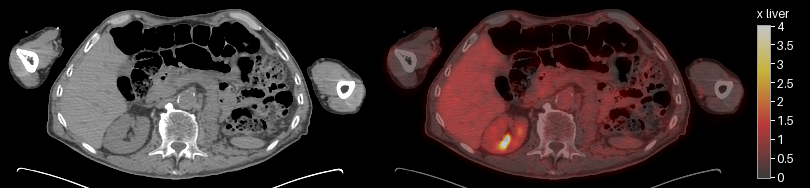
18F-FDG PET/CT, transverse slice; CT on the left, PET fused with CT on the right.
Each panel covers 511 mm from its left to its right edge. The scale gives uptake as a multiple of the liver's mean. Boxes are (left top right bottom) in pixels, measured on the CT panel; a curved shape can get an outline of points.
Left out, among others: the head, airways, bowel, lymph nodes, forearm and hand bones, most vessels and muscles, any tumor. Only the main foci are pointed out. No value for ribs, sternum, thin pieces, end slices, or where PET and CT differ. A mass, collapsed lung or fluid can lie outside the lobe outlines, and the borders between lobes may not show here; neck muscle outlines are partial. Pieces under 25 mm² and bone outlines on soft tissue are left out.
The slice passes through the abdomen.
Right kidney, (105 116 149 153), about 1.4 x liver. Liver (61 33 130 149): here 1.0 times the whole liver's mean. The pancreas is at outline 197,72 208,75 217,82 218,111 215,116 213,116 207,108 206,89 203,84 196,79 192,79 188,75 181,75 174,78 174,76 184,74 192,75, about 0.7 x liver. Spleen (229 135 264 148): about 0.7 x liver. Stomach with its contents (173 43 243 82): about 0.3 x liver. Aorta (176 90 196 109): about 0.8 x liver. The IVC is at (145 87 170 103), about 0.8 x liver. Portal or splenic vein at (175 76 192 83). The left paraspinal muscles are at (182 156 228 173), about 0.3 x liver. Right paraspinal muscles, (128 156 173 172), about 0.4 x liver. Right psoas muscle: (152 132 158 143). Left humerus (336 80 354 98): about 0.2 x liver. Right humerus, (16 49 38 72), about 0.2 x liver. Vertebra (149 109 206 157): about 0.5 x liver. Right ribs at (85 33 96 51) and (68 65 72 75) and (57 85 61 95) and (58 112 65 126) and (82 143 94 152). The left ribs are at (277 47 287 59) and (294 75 299 83) and (298 94 302 103) and (292 116 298 128) and (268 140 277 149).
On PET there is increased uptake at (120 134 132 149), in or next to the right kidney (peak above the display maximum of 4 x liver).